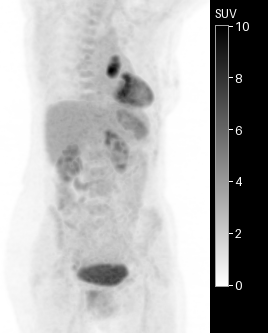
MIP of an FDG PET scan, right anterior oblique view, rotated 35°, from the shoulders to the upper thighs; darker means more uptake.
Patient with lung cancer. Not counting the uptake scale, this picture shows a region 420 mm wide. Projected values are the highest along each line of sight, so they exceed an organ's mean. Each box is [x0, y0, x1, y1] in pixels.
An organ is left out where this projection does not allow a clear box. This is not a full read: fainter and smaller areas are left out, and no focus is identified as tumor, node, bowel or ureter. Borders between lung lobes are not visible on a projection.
[{"structure": "heart", "location": "[89, 64, 155, 113]", "uptake": "SUV up to 8.6 here"}, {"structure": "liver", "location": "[42, 100, 153, 171]", "uptake": "around SUV 3.1 as projected"}, {"structure": "left kidney", "location": "[99, 124, 132, 177]", "uptake": "SUV up to 6.3 here"}, {"structure": "right kidney", "location": "[54, 139, 85, 186]", "uptake": "SUV up to 5.6 here"}, {"structure": "bladder", "location": "[75, 262, 129, 287]", "uptake": "SUV up to 7.5 here"}]
A focus of increased uptake lies in the chest, left of the midline, at [105, 55, 121, 78]; peak above the display maximum of SUV 10.